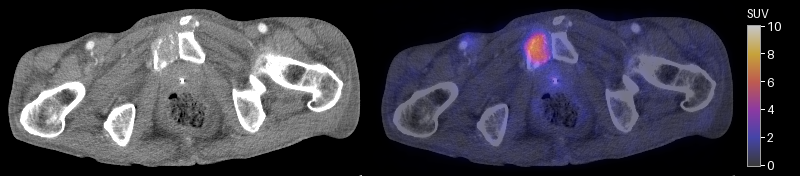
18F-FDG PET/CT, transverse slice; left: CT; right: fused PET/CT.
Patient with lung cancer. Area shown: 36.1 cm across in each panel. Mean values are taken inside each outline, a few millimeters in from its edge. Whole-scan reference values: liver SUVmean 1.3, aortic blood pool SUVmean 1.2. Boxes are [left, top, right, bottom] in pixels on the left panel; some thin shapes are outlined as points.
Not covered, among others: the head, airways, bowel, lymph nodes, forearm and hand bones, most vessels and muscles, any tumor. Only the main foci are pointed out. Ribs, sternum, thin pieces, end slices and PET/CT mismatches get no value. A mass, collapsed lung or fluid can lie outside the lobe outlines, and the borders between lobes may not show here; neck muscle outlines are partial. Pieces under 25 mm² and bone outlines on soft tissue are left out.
Pelvic level.
Anatomy and uptake:
- Left femoral artery: [258, 24, 266, 32]
- Left femoral vein: [245, 26, 257, 35]
- Left gluteus maximus: [205, 115, 332, 156]; SUVmean 0.5
- Right gluteus maximus: [62, 132, 170, 162]; SUVmean 0.5
- Left iliopsoas: [271, 30, 303, 54]; SUVmean 0.6
- Right iliopsoas: [57, 55, 79, 79]; SUVmean 0.5
- Left ischium: [233, 80, 264, 132]; SUVmean 0.6
- Left hip bone: [177, 30, 204, 65]; SUVmean 1.2
- Right ischium: [104, 104, 135, 145]; SUVmean 0.6
- Right hip bone: [153, 35, 175, 71]; no mean, as the focus overlaps it
- Left femur: [252, 50, 342, 112]; SUVmean 0.4
- Right femur: [20, 81, 85, 138]; SUVmean 0.3
A focus of increased uptake lies over the right hip bone, at [153, 34, 174, 61]; peak SUV 6.9 in this picture.